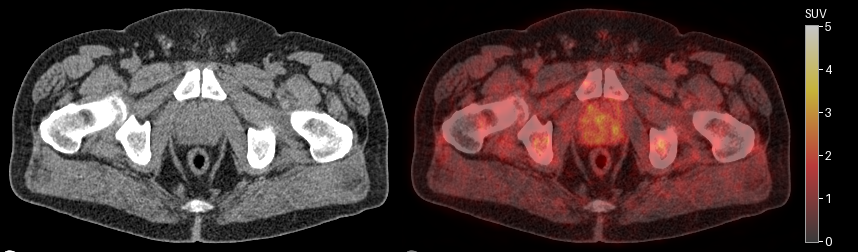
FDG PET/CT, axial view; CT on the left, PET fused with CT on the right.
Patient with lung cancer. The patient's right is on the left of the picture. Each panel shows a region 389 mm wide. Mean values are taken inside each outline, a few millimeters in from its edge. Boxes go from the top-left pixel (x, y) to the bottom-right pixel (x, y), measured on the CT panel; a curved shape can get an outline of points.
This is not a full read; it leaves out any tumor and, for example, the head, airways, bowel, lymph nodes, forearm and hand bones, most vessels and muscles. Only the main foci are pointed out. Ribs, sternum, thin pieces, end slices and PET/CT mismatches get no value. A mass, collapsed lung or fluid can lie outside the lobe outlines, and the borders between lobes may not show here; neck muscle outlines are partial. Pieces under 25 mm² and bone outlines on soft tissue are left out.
Pelvis.
The right femoral artery is at (121, 60) to (129, 67). Right femoral vein: (132, 60) to (137, 67). Left gluteus maximus (221, 161) to (362, 222): SUVmean about 0.8. Right gluteus maximus (35, 152) to (172, 222): SUVmean about 0.8. The left iliopsoas is at (286, 75) to (319, 105), SUVmean about 0.8. The right iliopsoas is at (83, 66) to (118, 91), SUVmean about 0.9. The left ischium is at (247, 128) to (274, 168), SUVmean about 1.5. Left pubic body (203, 69) to (225, 100): SUVmean about 1.2. Right ischium (116, 121) to (149, 163): SUVmean about 1.6. Right pubic body (175, 69) to (199, 100): SUVmean about 1.2. Coccyx or lowest sacrum at (186, 200) to (209, 211). Left femur (289, 110) to (352, 162): SUVmean about 1.0. The right femur is at (40, 94) to (127, 152), SUVmean about 0.9.